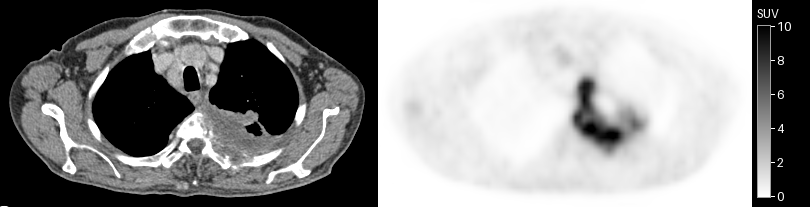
FDG PET/CT, axial view; left: CT; right: PET, darker meaning more uptake.
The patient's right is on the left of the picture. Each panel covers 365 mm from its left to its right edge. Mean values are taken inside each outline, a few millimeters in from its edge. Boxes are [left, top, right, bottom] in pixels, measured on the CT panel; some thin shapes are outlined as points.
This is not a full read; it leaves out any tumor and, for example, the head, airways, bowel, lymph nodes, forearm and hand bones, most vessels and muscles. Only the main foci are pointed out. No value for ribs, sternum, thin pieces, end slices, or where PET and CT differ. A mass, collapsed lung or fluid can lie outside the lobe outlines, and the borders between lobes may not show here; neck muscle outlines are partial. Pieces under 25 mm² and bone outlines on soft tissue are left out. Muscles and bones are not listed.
Thoracic level.
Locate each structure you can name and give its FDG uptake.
Anatomy and uptake:
- Left upper lobe: [218, 40, 297, 134]; SUVmean 0.4
- Right upper lobe: [93, 52, 193, 155]; SUVmean 0.2
- Left thyroid lobe: [190, 51, 204, 67]
- Right thyroid lobe: [176, 52, 189, 69]
Increased uptake in the chest, left of the midline, next to the left upper lobe covers [193, 74, 268, 156] (peak above SUV 10, the top of the scale).